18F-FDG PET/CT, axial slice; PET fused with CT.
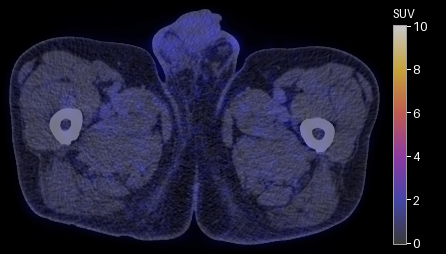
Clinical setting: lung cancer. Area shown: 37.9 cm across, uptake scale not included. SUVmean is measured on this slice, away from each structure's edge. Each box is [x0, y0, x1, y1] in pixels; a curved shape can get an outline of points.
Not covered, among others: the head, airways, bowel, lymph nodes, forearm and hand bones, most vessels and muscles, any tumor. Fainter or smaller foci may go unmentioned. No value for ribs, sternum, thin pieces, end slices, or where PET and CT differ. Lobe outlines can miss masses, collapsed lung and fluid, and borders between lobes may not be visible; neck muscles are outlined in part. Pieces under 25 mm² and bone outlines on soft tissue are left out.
Upper thighs.
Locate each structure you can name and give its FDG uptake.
[{"structure": "left gluteus maximus", "location": "[278, 168, 336, 221]", "uptake": "mean SUV 0.6"}, {"structure": "right gluteus maximus", "location": "[44, 163, 113, 212]", "uptake": "mean SUV 0.7"}, {"structure": "left femur", "location": "[300, 117, 334, 152]", "uptake": "mean SUV 0.8"}, {"structure": "right femur", "location": "[50, 108, 82, 144]", "uptake": "mean SUV 0.7"}]